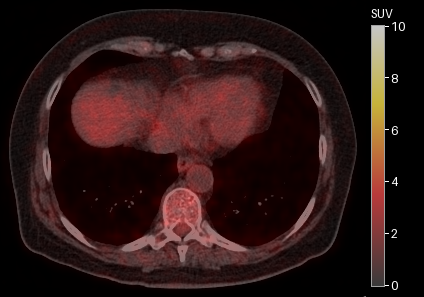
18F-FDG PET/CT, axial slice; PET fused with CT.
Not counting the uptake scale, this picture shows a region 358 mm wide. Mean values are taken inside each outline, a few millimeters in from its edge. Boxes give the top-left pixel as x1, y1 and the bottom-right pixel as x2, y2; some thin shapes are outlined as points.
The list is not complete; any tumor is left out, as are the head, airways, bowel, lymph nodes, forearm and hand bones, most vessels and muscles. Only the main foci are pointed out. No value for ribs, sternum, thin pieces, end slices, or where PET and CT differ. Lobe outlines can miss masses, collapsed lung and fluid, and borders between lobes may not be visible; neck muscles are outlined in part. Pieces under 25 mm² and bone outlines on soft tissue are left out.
Level of the lung bases and upper abdomen.
Liver, x1=73 y1=83 x2=152 y2=145, SUVmean about 2.3. The left lower lobe is at x1=207 y1=125 x2=318 y2=246, SUVmean about 0.6, well below the liver. Right lower lobe x1=48 y1=102 x2=177 y2=244: SUVmean about 0.5, well below the liver. Right middle lobe, outline 102,51 129,54 137,59 111,65 88,76 70,101 51,109 74,69, SUVmean about 0.5, well below the liver. Left upper lobe, x1=270 y1=71 x2=318 y2=129, SUVmean about 0.5, well below the liver. Myocardium x1=201 y1=82 x2=266 y2=149: SUVmean about 1.8, below the liver. The right atrium is at x1=158 y1=108 x2=192 y2=139, SUVmean about 1.7, below the liver. The right ventricle is at x1=176 y1=74 x2=250 y2=121, SUVmean about 2.0, similar to the liver. The aorta is at x1=187 y1=165 x2=214 y2=192, SUVmean about 1.4, below the liver. Inferior vena cava x1=148 y1=130 x2=180 y2=153: SUVmean about 1.6, below the liver. Left deep back muscles x1=187 y1=243 x2=237 y2=267: SUVmean about 0.9. Right deep back muscles, x1=128 y1=247 x2=177 y2=266, SUVmean about 1.2. The sternum is at x1=180 y1=51 x2=186 y2=55. The vertebrae (parts of two levels) are at x1=151 y1=188 x2=210 y2=249 and x1=178 y1=245 x2=187 y2=259, SUVmean about 2.3. Right ribs: x1=47 y1=79 x2=60 y2=109 and x1=44 y1=151 x2=50 y2=181 and x1=62 y1=217 x2=95 y2=249 and x1=124 y1=236 x2=151 y2=250. The left ribs are at x1=305 y1=79 x2=321 y2=107 and x1=319 y1=136 x2=324 y2=164 and x1=282 y1=199 x2=314 y2=241 and outline 203,223 219,236 243,249 228,249 216,243 203,228.